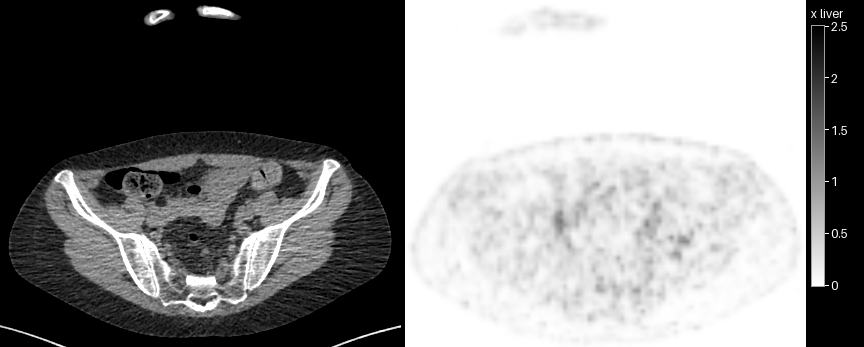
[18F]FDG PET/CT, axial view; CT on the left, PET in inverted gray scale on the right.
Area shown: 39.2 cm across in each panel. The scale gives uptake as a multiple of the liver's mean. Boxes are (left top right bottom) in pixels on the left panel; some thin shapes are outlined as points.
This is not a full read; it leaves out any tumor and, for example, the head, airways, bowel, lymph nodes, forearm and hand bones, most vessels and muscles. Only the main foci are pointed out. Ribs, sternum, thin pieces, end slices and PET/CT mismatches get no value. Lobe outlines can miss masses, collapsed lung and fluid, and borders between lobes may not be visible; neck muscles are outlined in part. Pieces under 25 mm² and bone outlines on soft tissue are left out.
The slice passes through the pelvis.
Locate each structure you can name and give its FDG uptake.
The left iliac artery is at (246 199 253 206). Right iliac artery at (146 206 157 214). The left iliac vein is at (238 207 253 220). Right iliac vein: (146 215 160 226). The right paraspinal muscles are at (175 306 193 312). Left gluteus maximus outline 324,233 331,235 331,248 322,262 260,302 247,302 284,264 307,252: about 0.2 x liver. The right gluteus maximus is at outline 66,241 74,242 101,266 156,299 165,311 152,311 95,282 72,262 64,248, about 0.2 x liver. The left gluteus medius is at outline 338,179 347,182 350,190 343,211 316,237 280,260 281,249 294,227 328,203, about 0.2 x liver. Right gluteus medius, outline 50,202 59,204 72,218 102,235 119,253 122,268 110,266 67,237 50,214, about 0.2 x liver. The right gluteus minimus is at (57 189 94 226). The left iliopsoas muscle is at outline 312,172 312,182 320,175 320,180 310,200 276,223 263,223 252,208 254,199 267,192 274,193 280,201 299,195, about 0.3 x liver. Right iliopsoas muscle, (83 192 145 231), about 0.3 x liver. Left iliac bone, outline 326,159 333,159 339,166 328,178 322,200 316,208 291,222 283,232 276,257 265,277 259,285 249,288 247,279 255,233 290,218 311,200 320,185, about 0.4 x liver. The right iliac bone is at outline 61,170 73,173 74,185 98,218 120,232 142,236 140,243 150,267 154,292 147,294 137,285 124,263 117,239 77,211 66,189 55,180, about 0.2 x liver. Sacrum outline 251,235 254,241 245,279 248,288 243,300 231,303 220,298 216,306 203,311 182,302 168,305 161,302 144,251 144,239 153,242 160,258 170,267 168,282 174,289 182,290 187,285 187,275 214,276 218,286 228,286 235,275 234,263 241,244: about 0.4 x liver.